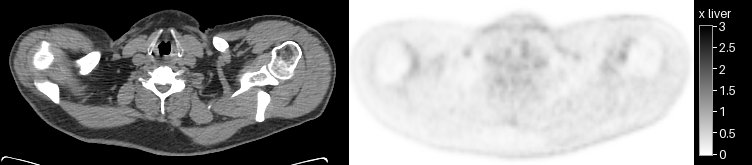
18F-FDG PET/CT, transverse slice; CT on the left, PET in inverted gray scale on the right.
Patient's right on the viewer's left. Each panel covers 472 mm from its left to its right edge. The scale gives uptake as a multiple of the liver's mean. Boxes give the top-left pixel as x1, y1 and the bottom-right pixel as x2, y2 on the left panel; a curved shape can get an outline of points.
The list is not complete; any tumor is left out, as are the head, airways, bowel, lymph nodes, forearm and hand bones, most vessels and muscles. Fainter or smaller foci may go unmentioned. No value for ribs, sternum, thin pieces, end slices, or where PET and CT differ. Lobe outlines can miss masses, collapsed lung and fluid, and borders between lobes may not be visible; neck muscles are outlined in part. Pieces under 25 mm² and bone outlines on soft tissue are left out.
Middle of the neck.
Left paraspinal muscles (part) x1=168 y1=95 x2=186 y2=117: about 0.4 x liver. Right paraspinal muscles (part), x1=137 y1=93 x2=156 y2=111, about 0.3 x liver. Left clavicle, x1=213 y1=37 x2=227 y2=51, about 0.3 x liver. Right clavicle x1=75 y1=51 x2=100 y2=73: about 0.5 x liver. Left humerus x1=266 y1=41 x2=301 y2=80: about 0.2 x liver. Right humerus, x1=32 y1=41 x2=56 y2=72, about 0.1 x liver. Left scapula outline 264,65 279,81 276,84 266,84 262,88 270,98 263,113 263,119 258,121 255,119 256,91 250,89 235,94 242,85 240,79 242,74 247,70 258,71: about 0.4 x liver. The right scapula is at x1=36 y1=73 x2=59 y2=103, about 0.4 x liver. Cervical vertebra, x1=139 y1=67 x2=184 y2=101 and x1=161 y1=103 x2=163 y2=112, about 0.6 x liver.